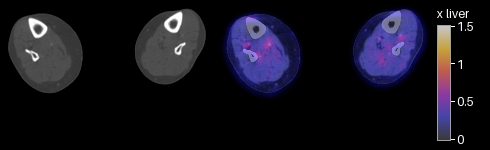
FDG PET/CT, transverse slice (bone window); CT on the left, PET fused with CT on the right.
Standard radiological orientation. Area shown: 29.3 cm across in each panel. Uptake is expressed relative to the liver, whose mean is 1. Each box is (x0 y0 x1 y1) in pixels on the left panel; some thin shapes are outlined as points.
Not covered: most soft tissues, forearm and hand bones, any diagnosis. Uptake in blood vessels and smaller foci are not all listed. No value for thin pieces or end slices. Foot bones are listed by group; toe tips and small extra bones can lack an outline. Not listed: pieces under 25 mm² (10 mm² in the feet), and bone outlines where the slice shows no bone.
The slice passes through the lower legs.
Left fibula: (174 42 185 55). Right fibula at (26 49 39 61). The left tibia is at (164 11 182 33), about 0.1 x liver. Right tibia, (28 17 47 38), about 0.1 x liver.